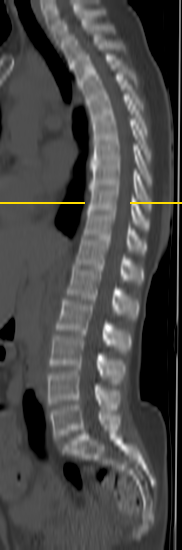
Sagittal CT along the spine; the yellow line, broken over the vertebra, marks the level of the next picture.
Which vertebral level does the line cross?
The slice is at T10.
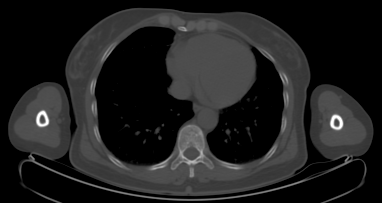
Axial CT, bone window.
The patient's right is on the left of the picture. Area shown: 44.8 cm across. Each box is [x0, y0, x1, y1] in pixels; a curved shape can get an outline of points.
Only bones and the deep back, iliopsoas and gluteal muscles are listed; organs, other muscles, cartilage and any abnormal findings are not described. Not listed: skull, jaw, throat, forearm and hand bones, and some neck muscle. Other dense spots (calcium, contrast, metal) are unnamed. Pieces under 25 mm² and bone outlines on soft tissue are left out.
Structures:
- Part of T9: [190, 167, 193, 177]
- T10 vertebra: [171, 125, 213, 169]
- Left 5th rib: [260, 50, 274, 62]
- Left 6th rib: [280, 73, 287, 85]
- Left 7th rib: [283, 92, 288, 107]
- Left 8th rib: [282, 117, 285, 132]
- Left 9th rib: [262, 146, 275, 161]
- Left 10th rib: [204, 149, 248, 169]
- Right 5th rib: [101, 44, 114, 63]
- Right 6th rib: [90, 79, 95, 94]
- Right 7th rib: [92, 102, 96, 116]
- Right 8th rib: [94, 126, 100, 142]
- Right 9th rib: [108, 155, 128, 169]
- Right 10th rib: [145, 149, 177, 170]
- Sternum: [178, 26, 187, 30]
- Left humerus: [330, 114, 342, 130]
- Right humerus: [36, 110, 48, 127]
- Left deep back muscles: [195, 165, 234, 180]
- Right deep back muscles: [152, 165, 187, 181]